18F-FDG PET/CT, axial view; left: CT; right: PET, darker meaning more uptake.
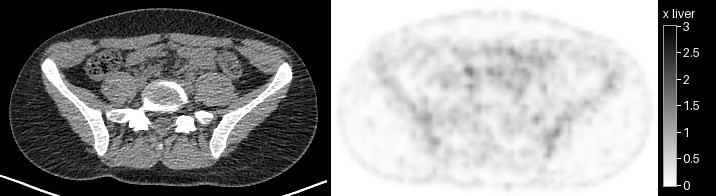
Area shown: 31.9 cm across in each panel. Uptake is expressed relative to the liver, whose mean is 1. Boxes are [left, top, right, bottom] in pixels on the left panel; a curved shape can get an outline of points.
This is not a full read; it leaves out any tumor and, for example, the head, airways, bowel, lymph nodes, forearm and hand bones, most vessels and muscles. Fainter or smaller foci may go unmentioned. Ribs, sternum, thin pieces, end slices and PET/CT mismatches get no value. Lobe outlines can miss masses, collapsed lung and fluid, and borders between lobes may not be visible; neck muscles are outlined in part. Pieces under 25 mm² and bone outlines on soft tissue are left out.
Pelvic level.
Outlined structures:
Left iliac artery: [187, 73, 195, 80]
Right iliac artery: [143, 68, 151, 75]
Left iliac vein: [178, 79, 192, 92]
Right iliac vein: [135, 75, 146, 86]
Left deep back muscles: [166, 136, 208, 168]; mean uptake 0.2 times the liver's
Right deep back muscles: [110, 133, 155, 166]; mean uptake 0.3 times the liver's
Left gluteus medius: outline 281,88 285,88 286,95 275,111 248,137 230,143 230,133 236,124; mean uptake 0.3 times the liver's
Right gluteus medius: outline 44,81 77,108 91,130 91,141 84,140 61,114 47,94; mean uptake 0.3 times the liver's
Left iliopsoas: [193, 73, 260, 111]; mean uptake 0.3 times the liver's
Right psoas: [103, 72, 135, 101]; mean uptake 0.5 times the liver's
Right iliacus: outline 66,81 86,88 102,99 106,106 98,109 82,101 70,91; mean uptake 0.3 times the liver's
Left ilium: outline 283,62 291,68 289,81 239,118 229,130 222,152 217,158 213,157 210,139 223,116 257,98 272,83; mean uptake 0.8 times the liver's
Right ilium: outline 46,58 54,61 58,75 69,91 102,116 108,132 105,154 96,152 95,136 87,119 42,71 41,65; mean uptake 0.7 times the liver's
Sacrum: [106, 96, 178, 127] and [176, 110, 212, 126]; mean uptake 0.6 times the liver's
Vertebra: [169, 82, 186, 101] and [135, 127, 146, 129] and [176, 127, 188, 132]